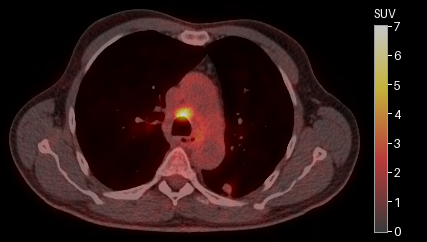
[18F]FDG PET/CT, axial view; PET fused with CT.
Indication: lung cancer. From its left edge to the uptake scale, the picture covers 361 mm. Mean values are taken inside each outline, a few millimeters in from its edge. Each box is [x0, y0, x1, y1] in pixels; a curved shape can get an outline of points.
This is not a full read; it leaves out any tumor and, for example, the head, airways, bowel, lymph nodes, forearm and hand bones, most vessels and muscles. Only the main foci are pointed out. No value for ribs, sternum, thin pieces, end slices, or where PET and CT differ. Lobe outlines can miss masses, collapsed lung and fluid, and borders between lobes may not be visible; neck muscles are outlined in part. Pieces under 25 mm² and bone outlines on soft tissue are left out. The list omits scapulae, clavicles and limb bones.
Thoracic level.
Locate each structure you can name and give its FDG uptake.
[{"structure": "lower lobe of the left lung", "location": "[203, 169, 256, 196]"}, {"structure": "lower lobe of the right lung", "location": "[94, 143, 168, 188]", "uptake": "mean SUV 0.5"}, {"structure": "upper lobe of the left lung", "location": "[206, 37, 293, 185]", "uptake": "mean SUV 0.4"}, {"structure": "upper lobe of the right lung", "location": "[75, 31, 204, 170]", "uptake": "mean SUV 0.4"}, {"structure": "aorta", "location": "[182, 72, 224, 168]", "uptake": "mean SUV 1.6"}, {"structure": "left paraspinal muscles", "location": "[180, 197, 211, 215]", "uptake": "mean SUV 0.7"}, {"structure": "right paraspinal muscles", "location": "[140, 194, 170, 215]", "uptake": "mean SUV 0.8"}, {"structure": "sternum", "location": "[180, 30, 208, 44]"}, {"structure": "vertebrae (parts of two levels)", "location": "[160, 148, 192, 178] and [160, 182, 169, 190] and [179, 184, 191, 192] and [160, 188, 192, 204]", "uptake": "mean SUV 1.7"}, {"structure": "right ribs", "location": "[85, 35, 119, 71] and [69, 108, 74, 133] and [77, 152, 88, 175] and outline 157,171 160,174 159,180 137,198 115,198 106,195 108,192 125,191 147,184 155,177"}, {"structure": "left ribs", "location": "[280, 69, 296, 104] and [286, 137, 294, 158] and [263, 171, 278, 190] and outline 194,175 196,180 207,190 242,204 223,205 210,201 192,184 191,178"}]
Focal uptake in the chest, near the midline, next to the aorta, at [174, 107, 191, 121]: SUV up to 6.8 here.